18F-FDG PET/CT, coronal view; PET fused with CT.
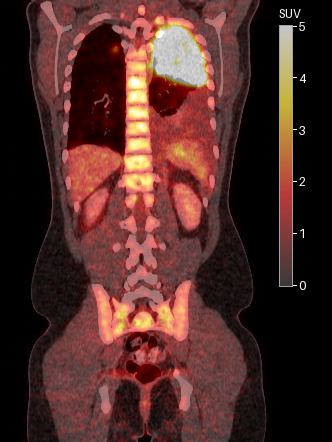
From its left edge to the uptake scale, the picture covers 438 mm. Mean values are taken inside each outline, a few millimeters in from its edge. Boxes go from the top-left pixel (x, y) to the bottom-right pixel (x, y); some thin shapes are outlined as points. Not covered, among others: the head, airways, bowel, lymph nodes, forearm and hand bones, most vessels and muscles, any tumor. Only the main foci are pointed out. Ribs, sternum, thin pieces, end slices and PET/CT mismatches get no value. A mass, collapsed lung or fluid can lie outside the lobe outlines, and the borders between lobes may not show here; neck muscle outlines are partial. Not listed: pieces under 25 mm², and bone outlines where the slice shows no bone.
The plane lies in the back part of the trunk.
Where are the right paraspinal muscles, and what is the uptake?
At (102, 258) to (127, 295) and (119, 0) to (137, 23); mean SUV 0.8.
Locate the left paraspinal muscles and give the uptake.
At (156, 251) to (185, 287) and (145, 0) to (163, 20); mean SUV 0.8.
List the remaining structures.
Left gluteus medius: (189, 287) to (204, 325); mean SUV 0.7
Right gluteus medius: (81, 290) to (97, 342); mean SUV 0.9
Sacrum: (111, 298) to (174, 338); mean SUV 2.9
Right ribs: (88, 13) to (109, 23) and (114, 26) to (122, 33) and (74, 34) to (83, 44) and (121, 41) to (127, 50) and (68, 51) to (75, 59) and (65, 66) to (71, 76) and (63, 82) to (70, 91) and (64, 101) to (69, 111) and (63, 124) to (67, 134) and (62, 150) to (66, 162) and (65, 176) to (69, 188) and (118, 180) to (122, 186) and (74, 202) to (78, 211)
Lower lobe of the right lung: (67, 56) to (125, 154); mean SUV 0.6
Left psoas muscle: (156, 185) to (176, 235)
Spleen: (166, 140) to (208, 183); mean SUV 2.4
Right kidney: (85, 187) to (108, 224)
Right scapula: outline (43, 2) (49, 2) (57, 24) (60, 26) (70, 24) (71, 26) (66, 31) (63, 31) (58, 39) (56, 93) (54, 71) (57, 32) (46, 16) (45, 11) (41, 8); mean SUV 0.9
Vertebrae (parts of 17 levels): (138, 6) to (144, 14) and (121, 13) to (122, 18) and (154, 17) to (162, 23) and (130, 19) to (150, 29) and (123, 28) to (134, 36) and (143, 28) to (152, 38) and (126, 45) to (145, 59) and (126, 62) to (144, 78) and (126, 77) to (145, 89) and (126, 90) to (146, 104) and (126, 105) to (148, 119) and (126, 122) to (149, 136) and (124, 137) to (150, 151) and (124, 155) to (152, 171) and (123, 172) to (153, 190) and (143, 193) to (153, 205) and (126, 195) to (134, 207) and (120, 217) to (134, 231) and (146, 217) to (158, 229) and (126, 234) to (155, 265) and (114, 243) to (119, 250) and (159, 243) to (164, 248) and (153, 257) to (155, 267) and (126, 258) to (129, 269) and (128, 266) to (155, 284) and (124, 283) to (128, 289) and (157, 283) to (159, 287) and (128, 287) to (157, 301); mean SUV 3.3
Left kidney: (172, 184) to (200, 229); mean SUV 2.0
Liver: (68, 144) to (120, 199); mean SUV 2.0
Lower lobe of the left lung: (149, 60) to (189, 117); mean SUV 1.1
Left ribs: (168, 19) to (192, 27) and (155, 30) to (162, 36) and (196, 36) to (205, 44) and (146, 43) to (152, 50) and (203, 51) to (210, 61) and (206, 66) to (212, 74) and (207, 81) to (213, 89) and (208, 97) to (213, 109) and (211, 118) to (214, 130) and (214, 146) to (217, 156) and (210, 176) to (213, 186) and (156, 176) to (158, 181) and (203, 199) to (206, 205)
Left ischium: (173, 369) to (191, 409); mean SUV 1.1
Right ischium: (99, 386) to (109, 413)
Left iliac bone: (173, 281) to (190, 340); mean SUV 2.2
Right psoas muscle: (112, 195) to (120, 218)
Left scapula: outline (220, 11) (224, 11) (224, 20) (219, 30) (222, 85) (221, 93) (218, 95) (221, 80) (218, 37) (214, 26) (205, 21) (206, 19) (213, 19); mean SUV 1.0
Right gluteus maximus: (46, 317) to (97, 441); mean SUV 0.6
Left gluteus maximus: (189, 309) to (242, 441); mean SUV 0.6
Upper lobe of the right lung: (72, 24) to (122, 78); mean SUV 0.6
Right iliac bone: (92, 285) to (111, 344); mean SUV 2.2
Increased uptake in the chest, left of the midline, next to the lower lobe of the left lung and a left rib covers (145, 22) to (207, 87) (peak above the display maximum of SUV 5).